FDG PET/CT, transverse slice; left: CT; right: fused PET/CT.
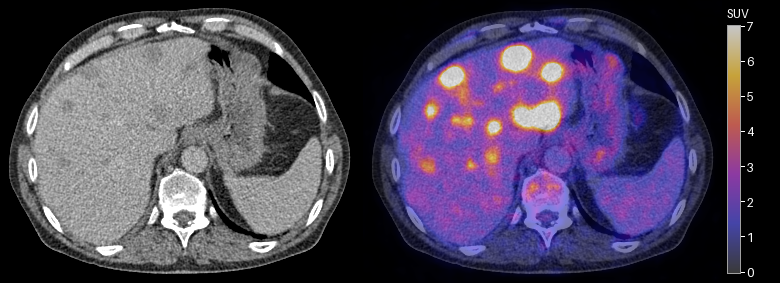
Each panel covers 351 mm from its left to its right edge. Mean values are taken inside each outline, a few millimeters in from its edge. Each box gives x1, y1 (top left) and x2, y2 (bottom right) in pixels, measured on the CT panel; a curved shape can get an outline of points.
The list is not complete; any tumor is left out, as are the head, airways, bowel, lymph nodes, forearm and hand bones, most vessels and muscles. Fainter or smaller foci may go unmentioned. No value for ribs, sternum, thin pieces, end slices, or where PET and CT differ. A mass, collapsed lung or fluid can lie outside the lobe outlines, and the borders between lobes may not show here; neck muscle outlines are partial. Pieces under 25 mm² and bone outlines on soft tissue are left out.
Lower chest and upper abdomen.
[{"structure": "liver", "location": "x1=35 y1=46 x2=185 y2=243 and outline 181,38 196,38 209,46 208,52 206,53 206,60 208,61 211,82 213,83 214,108 211,114 205,117 200,117 199,119 202,106 197,97 193,94 194,86 208,74 209,69 201,61 198,61 191,56 178,57 174,55 166,45 161,43 180,40", "uptake": "SUVmean 2.1"}, {"structure": "left lower lobe", "location": "x1=215 y1=204 x2=262 y2=237"}, {"structure": "left upper lobe", "location": "x1=269 y1=53 x2=311 y2=100"}, {"structure": "spleen", "location": "x1=223 y1=138 x2=320 y2=233", "uptake": "SUVmean 1.9, similar to the liver"}, {"structure": "stomach", "location": "x1=204 y1=44 x2=265 y2=171", "uptake": "SUVmean 2.0; within 1 cm of its outline or inside it: peak SUV 5.1 in this picture"}, {"structure": "aorta", "location": "x1=181 y1=146 x2=208 y2=172", "uptake": "SUVmean 1.7, below the liver"}, {"structure": "inferior vena cava", "location": "x1=146 y1=135 x2=168 y2=156", "uptake": "SUVmean 2.0, similar to the liver"}, {"structure": "left deep back muscles", "location": "x1=190 y1=230 x2=245 y2=260", "uptake": "SUVmean 0.8"}, {"structure": "right deep back muscles", "location": "x1=127 y1=230 x2=179 y2=260", "uptake": "SUVmean 0.9"}, {"structure": "vertebrae (parts of two levels)", "location": "x1=159 y1=171 x2=206 y2=222 and x1=162 y1=222 x2=207 y2=245", "uptake": "SUVmean 3.1"}, {"structure": "right ribs", "location": "x1=62 y1=61 x2=72 y2=72 and x1=27 y1=109 x2=37 y2=134 and x1=29 y1=158 x2=36 y2=180 and x1=44 y1=207 x2=62 y2=231 and x1=150 y1=208 x2=158 y2=222 and x1=98 y1=246 x2=122 y2=254"}, {"structure": "left ribs", "location": "x1=277 y1=44 x2=282 y2=56 and x1=314 y1=92 x2=325 y2=122 and x1=326 y1=150 x2=333 y2=172 and x1=306 y1=201 x2=320 y2=225 and x1=210 y1=208 x2=213 y2=215 and x1=249 y1=241 x2=274 y2=251"}]
There is increased uptake at x1=147 y1=98 x2=198 y2=131, x1=137 y1=44 x2=170 y2=72, x1=75 y1=65 x2=104 y2=102, x1=174 y1=61 x2=195 y2=84, x1=122 y1=118 x2=138 y2=137 and x1=88 y1=114 x2=110 y2=126 (brightest of these: peak above SUV 7, the top of the scale).